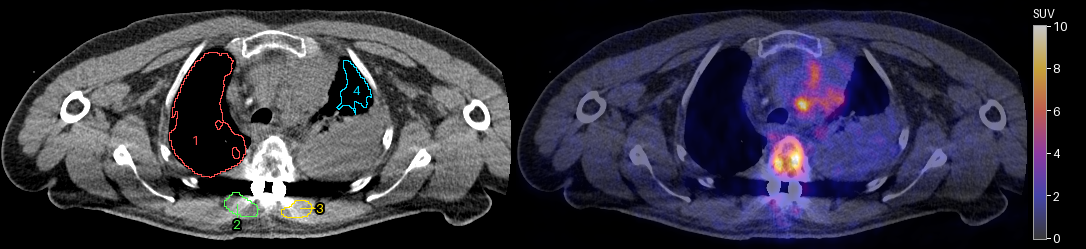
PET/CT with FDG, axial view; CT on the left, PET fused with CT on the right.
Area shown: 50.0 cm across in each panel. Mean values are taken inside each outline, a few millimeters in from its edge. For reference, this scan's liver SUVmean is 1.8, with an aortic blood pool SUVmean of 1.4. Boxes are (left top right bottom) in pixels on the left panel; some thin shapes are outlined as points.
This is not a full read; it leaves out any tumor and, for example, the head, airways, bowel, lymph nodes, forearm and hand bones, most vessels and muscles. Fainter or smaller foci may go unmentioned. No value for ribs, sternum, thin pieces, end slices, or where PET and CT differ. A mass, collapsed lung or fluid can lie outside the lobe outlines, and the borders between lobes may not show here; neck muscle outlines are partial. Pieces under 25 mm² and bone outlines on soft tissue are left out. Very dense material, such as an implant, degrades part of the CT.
The slice passes through the chest.
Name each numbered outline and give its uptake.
1: right upper lobe, SUVmean 0.5, well below the liver
2: right deep back muscles, SUVmean 1.2
3: left deep back muscles, SUVmean 1.2
4: left upper lobe, SUVmean 0.6, well below the liver
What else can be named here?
Left humerus: (464 100 489 130); SUVmean 0.6
Right humerus: (60 91 89 123); SUVmean 0.5
Left scapula: outline 421,149 429,154 429,160 425,166 410,170 388,192 367,200 370,195 382,193 395,184; SUVmean 1.2
Right scapula: outline 120,145 124,145 128,151 138,176 155,191 173,197 172,202 153,194 129,166 117,163 114,152; SUVmean 0.7
Sternum: (241 29 306 56)
Vertebrae (parts of two levels): (264 137 283 145) and (247 145 295 181); overlapped by the focus
Right ribs: outline 198,47 200,47 199,52 180,80 176,93 170,105 167,106 167,95 177,80 180,70 and (161 146 170 160) and (183 178 197 186)
Left ribs: (349 50 376 89) and (383 129 391 149) and (351 177 370 191)
Increased uptake at the edge of the spine covers (250 131 297 195) (peak above SUV 10, the top of the scale). Increased uptake in the chest, left of the midline covers (272 52 332 122) (peak above SUV 10, the top of the scale). There is a focus of increased uptake in the chest, left of the midline (peak SUV 3.9 in this picture), at (297 125 312 140). A focus of increased uptake lies in the chest, near the midline, next to the right deep back muscles, at (249 195 264 214); peak SUV 3.6 in this picture. A focus of increased uptake lies in the chest, left of the midline, at (322 63 333 73); peak SUV 2.9 in this picture.